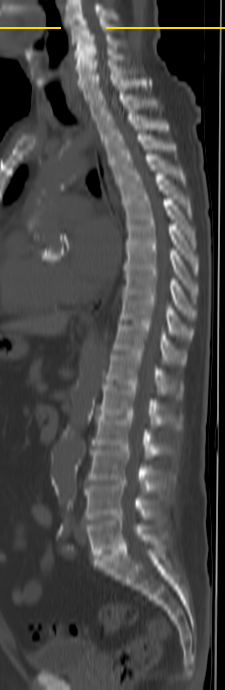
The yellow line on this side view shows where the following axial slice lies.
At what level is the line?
The slice is at C3.
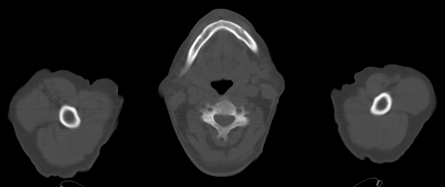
Axial CT, bone window.
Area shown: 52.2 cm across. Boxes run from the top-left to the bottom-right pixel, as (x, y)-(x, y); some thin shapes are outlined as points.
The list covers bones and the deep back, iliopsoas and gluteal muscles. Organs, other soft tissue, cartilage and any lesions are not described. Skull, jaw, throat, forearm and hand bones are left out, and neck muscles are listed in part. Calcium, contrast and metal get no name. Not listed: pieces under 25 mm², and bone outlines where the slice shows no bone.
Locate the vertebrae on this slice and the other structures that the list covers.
Anatomy:
- C3 vertebra: (200, 100)-(248, 140)
- Left humerus: (370, 92)-(392, 115)
- Right humerus: (58, 104)-(80, 128)